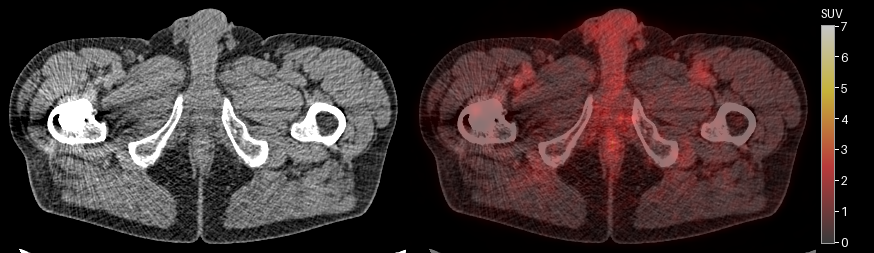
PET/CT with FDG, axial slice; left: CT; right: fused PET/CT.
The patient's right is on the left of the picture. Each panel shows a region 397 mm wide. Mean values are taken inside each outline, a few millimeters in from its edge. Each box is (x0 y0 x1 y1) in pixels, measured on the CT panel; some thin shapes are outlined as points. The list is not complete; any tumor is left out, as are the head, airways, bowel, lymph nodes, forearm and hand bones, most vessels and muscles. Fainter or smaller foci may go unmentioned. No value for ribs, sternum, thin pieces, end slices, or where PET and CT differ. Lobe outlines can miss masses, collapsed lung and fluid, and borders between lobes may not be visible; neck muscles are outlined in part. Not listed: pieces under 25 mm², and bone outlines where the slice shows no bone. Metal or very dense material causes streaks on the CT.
Pelvic level.
Outlined structures:
Left gluteus maximus: (228 164 349 227); SUVmean about 0.6
Right gluteus maximus: (56 161 173 224); SUVmean about 0.6
Left inferior pubic (ischiopubic) ramus and ischium: (222 98 267 166); SUVmean about 0.9
Right inferior pubic (ischiopubic) ramus and ischium: outline 180,94 181,113 158,157 146,167 134,163 128,147 130,142 141,141 164,127; SUVmean about 1.0
Left femur: (291 102 345 145); SUVmean about 0.7
Right femur: (47 98 105 144); SUVmean about 0.8